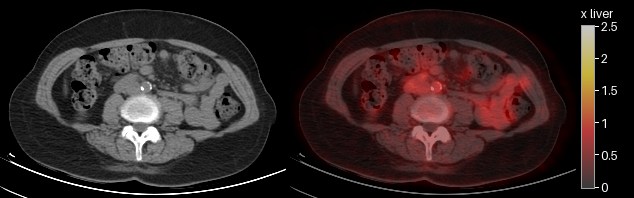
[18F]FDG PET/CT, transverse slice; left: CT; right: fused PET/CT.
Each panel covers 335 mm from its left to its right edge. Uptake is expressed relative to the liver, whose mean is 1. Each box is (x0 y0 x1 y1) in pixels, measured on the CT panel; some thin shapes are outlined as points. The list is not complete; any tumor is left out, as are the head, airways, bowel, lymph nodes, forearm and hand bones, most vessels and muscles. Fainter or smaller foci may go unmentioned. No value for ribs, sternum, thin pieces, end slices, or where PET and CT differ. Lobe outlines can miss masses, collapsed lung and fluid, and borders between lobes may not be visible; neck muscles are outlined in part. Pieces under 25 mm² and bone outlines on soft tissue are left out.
The slice passes through the abdomen.
Outlined structures:
Aorta: (144 83 149 90)
Inferior vena cava: (127 83 139 93)
Left deep back muscles: (145 133 191 163); mean uptake 0.3 times the liver's
Right deep back muscles: (89 133 133 160); mean uptake 0.3 times the liver's
Left psoas: (162 98 181 123); mean uptake 0.3 times the liver's
Right psoas: (102 94 121 123); mean uptake 0.4 times the liver's
Vertebrae (parts of two levels): (122 110 155 121) and (121 126 131 136) and (148 127 160 140) and (126 130 154 159)